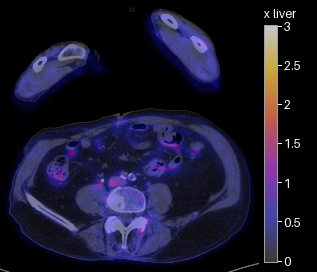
18F-FDG PET/CT, axial slice; PET fused with CT.
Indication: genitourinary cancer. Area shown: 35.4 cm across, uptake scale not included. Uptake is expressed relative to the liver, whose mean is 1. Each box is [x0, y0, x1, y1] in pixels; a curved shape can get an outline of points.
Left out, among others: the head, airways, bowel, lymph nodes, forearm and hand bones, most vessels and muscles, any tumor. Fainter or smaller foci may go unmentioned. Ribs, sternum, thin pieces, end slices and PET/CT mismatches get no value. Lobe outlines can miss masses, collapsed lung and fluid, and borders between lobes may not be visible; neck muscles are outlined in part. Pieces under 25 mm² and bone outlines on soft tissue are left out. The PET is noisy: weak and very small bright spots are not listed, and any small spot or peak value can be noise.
Lower abdomen, at the iliac crests.
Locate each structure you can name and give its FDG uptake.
The left common iliac artery is at [128, 173, 136, 180]. Right common iliac artery: [121, 171, 128, 179]. Inferior vena cava at [110, 178, 119, 184]. Left deep back muscles, [129, 225, 169, 253], mean uptake 0.5 times the liver's. Right deep back muscles [81, 226, 119, 253]: mean uptake 0.3 times the liver's. The left psoas is at [148, 184, 170, 213], mean uptake 0.3 times the liver's. Right psoas, [78, 184, 105, 213], mean uptake 0.4 times the liver's. Right ilium, outline 25,192 50,211 68,220 77,230 71,230 51,216 37,210 26,199, mean uptake 0.3 times the liver's. Vertebrae (parts of two levels) [108, 186, 145, 212] and [104, 216, 115, 232] and outline 138,218 146,219 146,222 142,223 143,230 141,230 142,227 129,230 126,235 125,247 122,247 121,231 115,229 110,232 113,220 119,220 124,227 127,227: mean uptake 0.6 times the liver's.